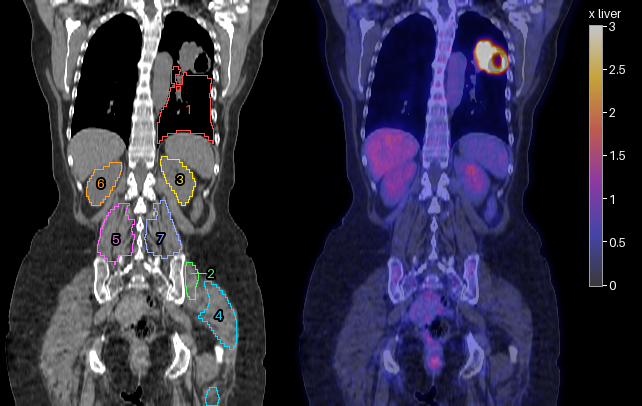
PET/CT with FDG, coronal slice; CT on the left, PET fused with CT on the right.
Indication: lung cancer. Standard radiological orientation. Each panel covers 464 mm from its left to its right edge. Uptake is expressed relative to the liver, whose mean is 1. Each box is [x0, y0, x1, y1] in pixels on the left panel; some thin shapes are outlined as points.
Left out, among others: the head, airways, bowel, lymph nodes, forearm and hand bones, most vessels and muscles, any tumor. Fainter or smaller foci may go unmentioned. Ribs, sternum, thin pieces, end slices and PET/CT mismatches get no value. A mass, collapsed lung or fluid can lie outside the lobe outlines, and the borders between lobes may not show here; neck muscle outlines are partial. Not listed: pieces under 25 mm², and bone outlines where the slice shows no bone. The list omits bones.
The plane lies in the back part of the trunk.
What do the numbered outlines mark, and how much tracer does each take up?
1: left lower lobe, mean uptake 0.3 times the liver's
2: left gluteus medius, mean uptake 0.2 times the liver's
3: left kidney, mean uptake 0.9 times the liver's
4: left gluteus maximus, mean uptake 0.3 times the liver's
5: right deep back muscles, mean uptake 0.3 times the liver's
6: right kidney, mean uptake 1.0 times the liver's
7: left deep back muscles, mean uptake 0.3 times the liver's
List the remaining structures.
Liver: [71, 128, 123, 180]; here 1.1 times the whole liver's mean
Right lower lobe: [71, 62, 137, 143]; mean uptake 0.3 times the liver's
Left upper lobe: [159, 12, 213, 65] and [187, 72, 192, 74] and [208, 75, 211, 77]; mean uptake 0.3 times the liver's
Right upper lobe: [81, 16, 140, 77]; mean uptake 0.3 times the liver's
Spleen: [165, 134, 213, 177]; mean uptake 0.7 times the liver's
Aorta: [153, 53, 172, 108]; mean uptake 0.7 times the liver's
Right gluteus maximus: [42, 269, 91, 405]; mean uptake 0.3 times the liver's
Increased uptake in the left lung field, in or next to the left upper lobe covers [180, 37, 214, 74] (peak above 3 times the liver's mean, the top of the scale).